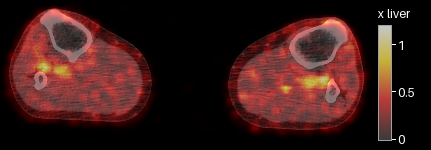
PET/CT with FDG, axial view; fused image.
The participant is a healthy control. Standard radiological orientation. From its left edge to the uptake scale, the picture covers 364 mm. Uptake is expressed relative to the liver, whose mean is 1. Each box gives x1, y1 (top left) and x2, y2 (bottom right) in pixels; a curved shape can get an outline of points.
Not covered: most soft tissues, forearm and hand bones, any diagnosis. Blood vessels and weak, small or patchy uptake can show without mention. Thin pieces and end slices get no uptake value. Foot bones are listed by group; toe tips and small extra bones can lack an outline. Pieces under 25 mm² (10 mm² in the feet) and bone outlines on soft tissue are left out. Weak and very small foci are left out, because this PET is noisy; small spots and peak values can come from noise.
The slice passes through the lower legs.
[{"structure": "left fibula", "location": "x1=325 y1=79 x2=339 y2=102"}, {"structure": "right fibula", "location": "x1=35 y1=72 x2=46 y2=89"}, {"structure": "left tibia", "location": "x1=289 y1=19 x2=346 y2=68", "uptake": "about 0.1 x liver"}, {"structure": "right tibia", "location": "x1=41 y1=9 x2=92 y2=61", "uptake": "about 0.1 x liver"}]